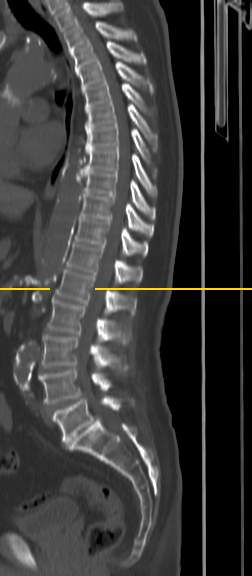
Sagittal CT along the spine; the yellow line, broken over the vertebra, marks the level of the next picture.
Level: L1.
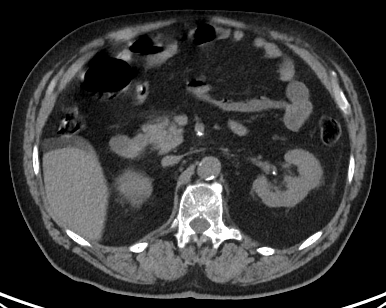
Axial CT, soft-tissue window.
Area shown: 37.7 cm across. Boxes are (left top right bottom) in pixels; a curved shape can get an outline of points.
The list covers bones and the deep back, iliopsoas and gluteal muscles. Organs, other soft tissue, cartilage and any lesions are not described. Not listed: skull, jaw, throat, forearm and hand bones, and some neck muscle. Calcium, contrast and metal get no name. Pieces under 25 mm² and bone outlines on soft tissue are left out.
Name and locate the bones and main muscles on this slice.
L1 vertebra: (169 183 240 247). The left 9th rib is at (342 100 349 112). Left 10th rib: (348 158 353 180). Left 11th rib: (300 233 320 248). Left 12th rib at (257 248 273 255). The right 10th rib is at (33 147 38 172). Right 11th rib: (67 230 87 244). The right 12th rib is at (130 243 146 252). Left deep back muscles: (205 243 279 280). Right deep back muscles at (111 242 191 279).